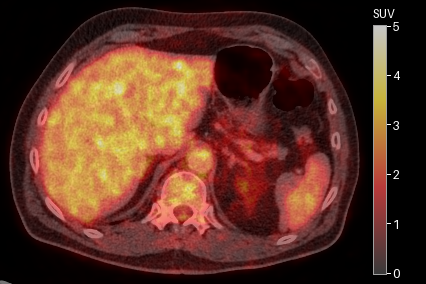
FDG PET/CT, axial view; fused image.
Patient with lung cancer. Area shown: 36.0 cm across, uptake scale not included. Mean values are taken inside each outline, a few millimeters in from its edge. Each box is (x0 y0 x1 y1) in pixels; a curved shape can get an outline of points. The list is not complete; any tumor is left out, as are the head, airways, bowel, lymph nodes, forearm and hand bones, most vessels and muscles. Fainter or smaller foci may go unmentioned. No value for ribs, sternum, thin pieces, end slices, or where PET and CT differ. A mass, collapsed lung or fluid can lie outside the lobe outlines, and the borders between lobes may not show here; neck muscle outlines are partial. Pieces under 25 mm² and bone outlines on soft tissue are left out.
Abdominal level.
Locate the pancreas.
At (268 146 286 159).
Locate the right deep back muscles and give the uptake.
At (105 226 172 251); SUVmean about 0.8.
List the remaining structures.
Spleen: (275 152 331 231); SUVmean about 2.0, below the liver
Vertebra: (153 172 207 234); SUVmean about 2.6
Left deep back muscles: (185 232 261 259); SUVmean about 0.8
Liver: (39 46 215 217); SUVmean about 2.9
Aorta: (187 147 212 173); SUVmean about 2.7, similar to the liver
Stomach: (213 44 277 136); SUVmean about 0.5, well below the liver
Portal and splenic vein: (245 149 266 160)
Left adrenal gland: (222 147 244 168)
Inferior vena cava: (139 137 163 154); SUVmean about 2.6, similar to the liver
Right ribs: (56 64 72 86) and (38 109 46 125) and (30 149 38 173) and (45 198 64 220) and (143 204 159 221) and (85 229 101 237)
Left ribs: (312 63 320 77) and (329 100 335 113) and (332 132 338 148) and (321 187 337 210) and (205 207 229 233) and (276 235 294 243)